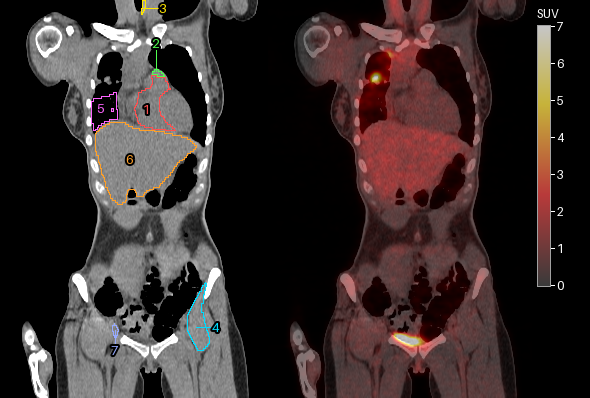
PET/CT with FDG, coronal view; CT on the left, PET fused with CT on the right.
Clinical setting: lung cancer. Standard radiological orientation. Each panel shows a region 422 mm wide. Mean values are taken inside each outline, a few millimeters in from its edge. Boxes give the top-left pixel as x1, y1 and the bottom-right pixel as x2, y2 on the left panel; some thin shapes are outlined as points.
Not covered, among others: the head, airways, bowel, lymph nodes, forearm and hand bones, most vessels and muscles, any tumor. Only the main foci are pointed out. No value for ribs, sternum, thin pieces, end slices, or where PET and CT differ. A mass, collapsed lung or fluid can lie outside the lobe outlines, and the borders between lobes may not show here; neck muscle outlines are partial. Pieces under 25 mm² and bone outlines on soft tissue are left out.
The plane lies in the front part of the trunk.
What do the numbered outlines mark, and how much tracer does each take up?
1: right ventricle, SUVmean about 1.0
2: pulmonary artery
3: left thyroid lobe
4: left iliopsoas, SUVmean about 0.6
5: right middle lobe, SUVmean about 1.1
6: liver, SUVmean about 1.7
7: right external iliac or femoral vein
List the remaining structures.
Urinary bladder: x1=134 y1=336 x2=137 y2=339
Left lower lobe: x1=201 y1=139 x2=203 y2=144
Left upper lobe: outline 169,45 180,47 186,51 196,73 198,85 203,92 205,109 204,138 200,142 194,140 190,134 194,129 194,122 191,107 184,94 174,87 163,70 158,67 152,67 148,59 152,51 163,51; SUVmean about 0.4
Right upper lobe: x1=95 y1=53 x2=122 y2=97; SUVmean about 1.4 outside the focus
Stomach: outline 173,175 172,181 164,190 159,206 149,206 143,200 145,193 154,188 159,188 163,182; SUVmean about 0.8
Right thyroid lobe: x1=129 y1=0 x2=137 y2=18
Myocardium: outline 168,90 175,90 186,99 192,116 193,125 191,129 175,129 161,114 160,98; SUVmean about 0.8
Right atrium: x1=126 y1=94 x2=137 y2=108 and x1=124 y1=84 x2=132 y2=89
Left ventricle: x1=168 y1=96 x2=189 y2=129; SUVmean about 0.9
Aorta: x1=132 y1=53 x2=145 y2=74; SUVmean about 1.3
Left external iliac or femoral artery: x1=183 y1=315 x2=186 y2=322
Right external iliac or femoral artery: x1=110 y1=321 x2=112 y2=326
Left external iliac or femoral vein: x1=180 y1=319 x2=184 y2=333
Left gluteus medius: x1=215 y1=291 x2=223 y2=313; SUVmean about 0.4
Left gluteus minimus: x1=211 y1=285 x2=217 y2=297 and x1=211 y1=302 x2=212 y2=307
Right gluteus minimus: x1=76 y1=308 x2=80 y2=316 and x1=74 y1=325 x2=76 y2=328
Right iliopsoas: x1=88 y1=300 x2=109 y2=359; SUVmean about 0.7
Left pubic bone: outline 171,334 175,334 176,341 166,344 156,358 154,358 151,354 151,345 162,342; SUVmean about 1.8
Left ilium: x1=205 y1=267 x2=220 y2=297; SUVmean about 1.1
Right pubic bone: outline 123,334 137,344 148,347 146,356 142,356 137,349 133,348 130,344 121,343 120,340; SUVmean about 2.1
Right ilium: x1=72 y1=272 x2=87 y2=301; SUVmean about 1.2
Left clavicle: x1=152 y1=24 x2=165 y2=38; SUVmean about 1.1
Right clavicle: x1=94 y1=23 x2=133 y2=44; SUVmean about 1.0
Right humerus: x1=35 y1=24 x2=61 y2=57; SUVmean about 0.4
Right scapula: x1=66 y1=26 x2=72 y2=35 and x1=44 y1=19 x2=50 y2=23
Sternum: x1=127 y1=39 x2=140 y2=52 and x1=146 y1=38 x2=159 y2=48
Right ribs: x1=112 y1=47 x2=114 y2=50 and x1=98 y1=54 x2=101 y2=63 and x1=91 y1=81 x2=94 y2=87 and x1=87 y1=99 x2=90 y2=108 and x1=87 y1=118 x2=90 y2=125 and x1=86 y1=135 x2=90 y2=144 and x1=91 y1=160 x2=97 y2=172 and x1=96 y1=182 x2=103 y2=190
Left ribs: x1=185 y1=47 x2=190 y2=55 and x1=198 y1=73 x2=200 y2=80 and x1=205 y1=96 x2=207 y2=102 and x1=206 y1=115 x2=209 y2=125 and x1=204 y1=135 x2=210 y2=144 and x1=199 y1=160 x2=205 y2=170
Increased uptake in or close to the urinary bladder lies at x1=126 y1=334 x2=153 y2=344; peak over SUV 7, where the scale ends.
Focal uptake at the edge of the right upper lobe, at x1=101 y1=71 x2=118 y2=83: peak over SUV 7, where the scale ends. A focus of increased uptake lies in the chest, right of the midline, next to the right upper lobe, at x1=117 y1=51 x2=129 y2=57; peak SUV 3.9 in this picture.